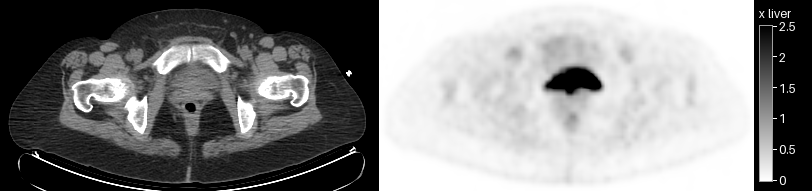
18F-FDG PET/CT, transverse slice; CT on the left, PET in inverted gray scale on the right.
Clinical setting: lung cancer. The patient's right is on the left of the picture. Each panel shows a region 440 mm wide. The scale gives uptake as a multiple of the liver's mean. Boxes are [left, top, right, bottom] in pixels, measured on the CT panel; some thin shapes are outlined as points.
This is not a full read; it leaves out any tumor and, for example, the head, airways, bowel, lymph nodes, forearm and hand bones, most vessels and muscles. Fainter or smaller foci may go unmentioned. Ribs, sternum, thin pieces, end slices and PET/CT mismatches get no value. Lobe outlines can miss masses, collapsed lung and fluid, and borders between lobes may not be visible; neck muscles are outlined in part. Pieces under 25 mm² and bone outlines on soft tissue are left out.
The slice passes through the pelvis.
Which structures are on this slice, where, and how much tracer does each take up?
| Structure | Location | Uptake |
|---|---|---|
| urinary bladder | [174, 63, 218, 87] | peak above 2.5 times the liver's mean, the top of the scale |
| right femoral artery | [127, 50, 134, 57] | - |
| left femoral vein | [239, 48, 247, 57] | - |
| right femoral vein | [132, 51, 140, 59] | - |
| left gluteus maximus | outline 309,105 316,109 318,116 313,123 300,130 251,150 215,157 206,154 206,145 212,141 249,137 269,122 295,114 | mean uptake 0.2 times the liver's |
| right gluteus maximus | outline 67,109 85,119 112,124 132,137 169,142 177,151 172,156 163,156 124,148 67,125 63,120 | mean uptake 0.3 times the liver's |
| left iliopsoas | [255, 53, 278, 72] | mean uptake 0.2 times the liver's |
| right iliopsoas | [102, 54, 124, 72] | mean uptake 0.3 times the liver's |
| left pubic bone | [193, 45, 228, 72] | - |
| left ischium | [237, 97, 255, 132] | mean uptake 0.4 times the liver's |
| right pubic bone | [154, 46, 189, 73] | mean uptake 0.6 times the liver's |
| right ischium | [126, 97, 146, 132] | mean uptake 0.5 times the liver's |
| left femur | [258, 75, 308, 105] | mean uptake 0.3 times the liver's |
| right femur | [72, 77, 127, 111] | mean uptake 0.3 times the liver's |